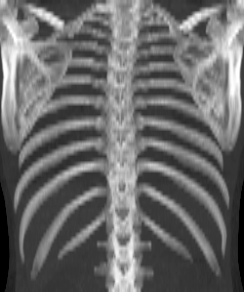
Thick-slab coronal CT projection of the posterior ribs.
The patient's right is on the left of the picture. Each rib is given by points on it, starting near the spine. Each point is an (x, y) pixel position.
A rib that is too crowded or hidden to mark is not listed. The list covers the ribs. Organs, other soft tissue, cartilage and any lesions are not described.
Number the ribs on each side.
Right 1st rib: (95, 9) (74, 28)
Right 2nd rib: (96, 18)
Right 3rd rib: (96, 33)
Right 4th rib: (95, 47) (74, 45)
Right 5th rib: (93, 62) (72, 62)
Right 6th rib: (91, 80) (69, 79)
Right 7th rib: (90, 100) (69, 99) (48, 107)
Right 8th rib: (90, 122) (70, 124) (49, 133)
Right 9th rib: (91, 143) (71, 147) (50, 160)
Right 10th rib: (92, 164) (71, 172) (51, 186)
Right 11th rib: (93, 193) (72, 206) (52, 231)
Right 12th rib: (94, 225) (73, 242)
Left 1st rib: (154, 10) (174, 30)
Left 2nd rib: (154, 20) (196, 37)
Left 3rd rib: (154, 36) (174, 39)
Left 4th rib: (153, 49) (172, 50)
Left 5th rib: (150, 67) (171, 66)
Left 6th rib: (148, 83) (169, 83) (189, 93)
Left 7th rib: (148, 101) (169, 101) (190, 110)
Left 8th rib: (149, 121) (170, 125) (191, 135)
Left 9th rib: (150, 143) (171, 147) (192, 160)
Left 10th rib: (150, 164) (172, 172) (193, 187)
Left 11th rib: (151, 191) (172, 205) (194, 229)
Left 12th rib: (152, 226) (174, 243)